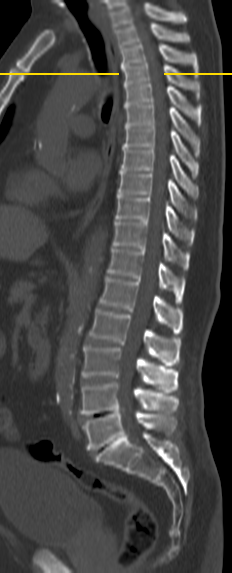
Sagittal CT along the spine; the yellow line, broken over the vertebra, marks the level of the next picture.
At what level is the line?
Level: T4.
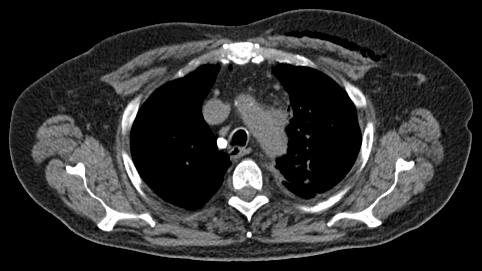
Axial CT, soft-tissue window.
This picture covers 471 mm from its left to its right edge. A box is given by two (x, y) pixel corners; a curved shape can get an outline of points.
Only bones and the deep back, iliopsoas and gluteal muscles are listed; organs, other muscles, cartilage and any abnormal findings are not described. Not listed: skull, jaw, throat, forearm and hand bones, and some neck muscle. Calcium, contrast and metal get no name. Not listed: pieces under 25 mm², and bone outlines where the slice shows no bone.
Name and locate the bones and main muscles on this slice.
[{"structure": "T4", "location": "(234, 161)-(262, 189) and (229, 196)-(268, 218)"}, {"structure": "left rib 2", "location": "(300, 58)-(313, 64)"}, {"structure": "left rib 3", "location": "(346, 85)-(365, 106)"}, {"structure": "left rib 4", "location": "(360, 124)-(371, 169)"}, {"structure": "left rib 5", "location": "(312, 193)-(342, 210) and (301, 207)-(310, 210)"}, {"structure": "right rib 2", "location": "(175, 70)-(182, 75)"}, {"structure": "right rib 3", "location": "(123, 102)-(137, 132)"}, {"structure": "right rib 4", "location": "(123, 154)-(143, 195)"}, {"structure": "sternum", "location": "(225, 43)-(261, 63)"}, {"structure": "left scapula", "location": "outline (398, 159) (412, 162) (413, 165) (398, 173) (393, 188) (372, 208) (372, 214) (380, 222) (378, 225) (370, 226) (350, 217) (330, 223) (339, 213) (364, 210) (385, 193) (394, 183)"}, {"structure": "right scapula", "location": "outline (79, 163) (84, 167) (88, 189) (108, 207) (134, 215) (146, 213) (153, 224) (139, 217) (128, 217) (118, 219) (110, 229) (101, 228) (98, 224) (105, 215) (103, 205) (90, 194) (79, 175) (66, 170) (68, 166)"}, {"structure": "left paraspinal muscles", "location": "(254, 207)-(288, 235)"}, {"structure": "right paraspinal muscles", "location": "(206, 210)-(243, 237)"}]